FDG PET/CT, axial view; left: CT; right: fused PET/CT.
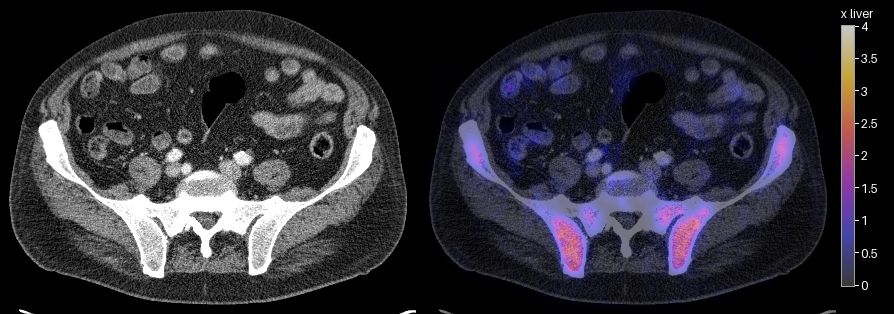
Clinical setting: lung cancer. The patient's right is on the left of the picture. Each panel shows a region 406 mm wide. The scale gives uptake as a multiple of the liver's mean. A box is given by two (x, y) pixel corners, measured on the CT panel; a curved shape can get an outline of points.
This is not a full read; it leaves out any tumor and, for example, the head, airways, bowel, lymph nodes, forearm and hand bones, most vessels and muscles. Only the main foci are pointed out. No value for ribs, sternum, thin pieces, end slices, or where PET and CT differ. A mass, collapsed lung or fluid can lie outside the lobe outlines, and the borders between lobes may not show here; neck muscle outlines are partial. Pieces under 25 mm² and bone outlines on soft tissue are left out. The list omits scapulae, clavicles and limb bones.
Pelvic level.
Anatomy and uptake:
Left iliac artery: (234, 152)-(251, 165)
Right iliac artery: (166, 149)-(182, 162)
Left iliac vein: (220, 159)-(242, 178); about 0.3 x liver
Right iliac vein: (166, 163)-(179, 177)
Left paraspinal muscles: (212, 240)-(243, 272); about 0.2 x liver
Right paraspinal muscles: (169, 238)-(200, 271); about 0.1 x liver
Left gluteus maximus: (280, 241)-(333, 269); about 0.1 x liver
Right gluteus maximus: (72, 233)-(134, 274); about 0.1 x liver
Left gluteus medius: outline (375, 159) (380, 166) (379, 180) (353, 217) (347, 222) (329, 226) (299, 245) (285, 249) (278, 246) (284, 230) (300, 213) (350, 186); about 0.1 x liver
Right gluteus medius: outline (37, 166) (56, 175) (87, 203) (122, 221) (133, 236) (133, 246) (124, 248) (58, 215) (41, 194) (35, 177); about 0.1 x liver
Left psoas muscle: (254, 159)-(288, 188); about 0.2 x liver
Left iliacus muscle: outline (348, 149) (347, 166) (337, 180) (307, 197) (286, 197) (286, 192) (294, 187) (317, 187) (325, 183) (340, 165) (344, 152)
Right psoas muscle: (129, 156)-(159, 188); about 0.2 x liver
Right iliacus muscle: (104, 184)-(131, 197)
Left pelvic bone: outline (358, 126) (365, 126) (374, 133) (370, 166) (347, 185) (298, 209) (277, 233) (265, 271) (249, 274) (249, 236) (257, 219) (274, 208) (275, 198) (286, 203) (300, 203) (336, 183) (348, 166); about 1.5 x liver
Right pelvic bone: outline (49, 119) (56, 121) (69, 165) (95, 192) (118, 201) (137, 196) (140, 211) (165, 236) (162, 277) (143, 271) (140, 249) (124, 219) (47, 162) (38, 130); about 1.4 x liver
Sacrum: (137, 190)-(274, 252); about 0.7 x liver
Vertebra: (191, 172)-(210, 177)